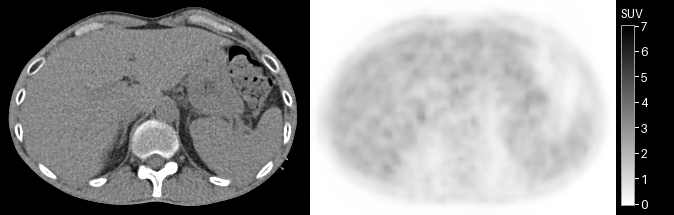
18F-FDG PET/CT, axial view; left: CT; right: PET, darker meaning more uptake.
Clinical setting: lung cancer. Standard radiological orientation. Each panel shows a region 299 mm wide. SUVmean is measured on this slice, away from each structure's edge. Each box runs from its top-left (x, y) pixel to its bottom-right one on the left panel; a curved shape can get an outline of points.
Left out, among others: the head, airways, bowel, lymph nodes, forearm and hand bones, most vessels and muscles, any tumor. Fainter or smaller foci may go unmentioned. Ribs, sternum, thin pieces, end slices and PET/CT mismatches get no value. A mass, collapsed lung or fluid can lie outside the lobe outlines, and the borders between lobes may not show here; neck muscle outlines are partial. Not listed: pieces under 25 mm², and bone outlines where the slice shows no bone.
Abdominal level.
Right adrenal at (117, 120) to (130, 143). Liver (23, 27) to (230, 180): mean SUV 1.7. Spleen, (191, 106) to (282, 176), mean SUV 1.5. The stomach with its contents is at (187, 49) to (242, 116), mean SUV 1.7. The aorta is at (155, 98) to (177, 120), mean SUV 1.0. The IVC is at (120, 104) to (139, 120), mean SUV 1.5. Left paraspinal muscles (164, 172) to (219, 202): mean SUV 0.6. Right paraspinal muscles (97, 174) to (151, 197): mean SUV 0.7. The vertebrae (parts of two levels) are at (136, 122) to (158, 133) and (159, 152) to (172, 156) and (167, 163) to (175, 167) and outline (175, 166) (177, 170) (167, 174) (161, 180) (160, 196) (155, 196) (152, 180) (142, 178) (142, 172) (147, 169) (158, 172) and (138, 166) to (143, 176). Right ribs: (27, 60) to (40, 73) and (17, 89) to (25, 103) and (15, 123) to (22, 139) and (40, 164) to (54, 177) and (89, 178) to (105, 185). Left ribs: (263, 55) to (277, 71) and (283, 90) to (291, 105) and (284, 123) to (290, 142) and (257, 161) to (271, 177) and (211, 178) to (230, 185).